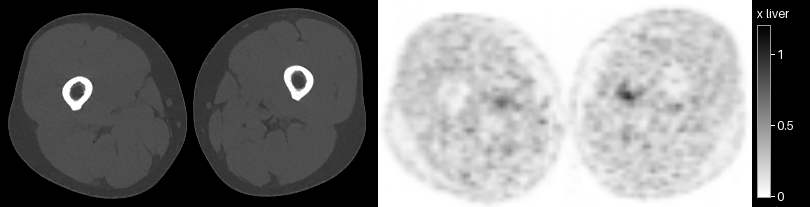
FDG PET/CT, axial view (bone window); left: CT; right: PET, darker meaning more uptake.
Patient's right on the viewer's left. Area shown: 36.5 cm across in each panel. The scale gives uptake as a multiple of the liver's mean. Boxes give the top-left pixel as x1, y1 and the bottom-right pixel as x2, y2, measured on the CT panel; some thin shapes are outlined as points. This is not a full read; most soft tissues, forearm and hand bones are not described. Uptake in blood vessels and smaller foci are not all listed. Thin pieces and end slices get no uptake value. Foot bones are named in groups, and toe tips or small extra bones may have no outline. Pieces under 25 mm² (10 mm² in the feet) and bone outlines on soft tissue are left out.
Thighs.
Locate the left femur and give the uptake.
At x1=284 y1=64 x2=314 y2=99; about 0.1 x liver.
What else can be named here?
Right femur: x1=61 y1=74 x2=93 y2=110; about 0.1 x liver